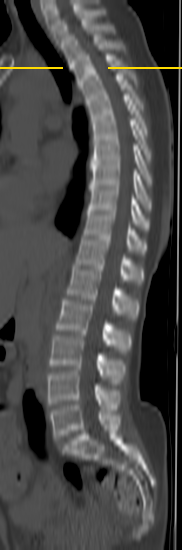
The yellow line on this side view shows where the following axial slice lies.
The line runs through the body of T4.
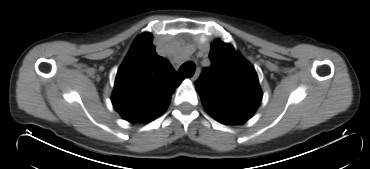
Axial CT, soft-tissue window.
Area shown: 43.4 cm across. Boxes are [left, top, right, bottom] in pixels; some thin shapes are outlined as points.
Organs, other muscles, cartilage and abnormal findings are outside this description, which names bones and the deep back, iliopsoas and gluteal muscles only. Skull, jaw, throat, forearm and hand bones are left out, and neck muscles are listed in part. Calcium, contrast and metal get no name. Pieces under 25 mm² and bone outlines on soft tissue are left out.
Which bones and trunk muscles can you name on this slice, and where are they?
| Structure | Location |
|---|---|
| T4 vertebra | [175, 83, 196, 104] and [173, 113, 197, 129] |
| part of T5 | [162, 120, 170, 126] and [173, 110, 180, 114] |
| left 1st rib | [229, 39, 235, 48] |
| left 2nd rib | [255, 64, 262, 81] |
| left 3rd rib | [262, 93, 267, 105] |
| left 4th rib | [247, 115, 259, 126] |
| left 5th rib | [200, 110, 230, 131] |
| right 2nd rib | [110, 68, 116, 86] |
| right 3rd rib | [106, 99, 112, 110] |
| right 4th rib | [118, 120, 129, 127] |
| right 5th rib | [142, 111, 170, 130] |
| sternum | [162, 18, 207, 34] |
| left clavicle | [201, 33, 206, 41] |
| left humerus | [311, 59, 334, 80] |
| right humerus | [35, 58, 56, 77] |
| left scapula | outline 299,86 305,87 305,94 299,101 291,103 273,125 253,138 238,140 272,123 285,108 290,95 |
| right scapula | outline 72,90 77,93 84,108 96,122 125,134 127,138 122,138 94,123 77,102 70,102 64,96 |
| left deep back muscles | [189, 120, 211, 137] |
| right deep back muscles | [160, 119, 182, 137] |